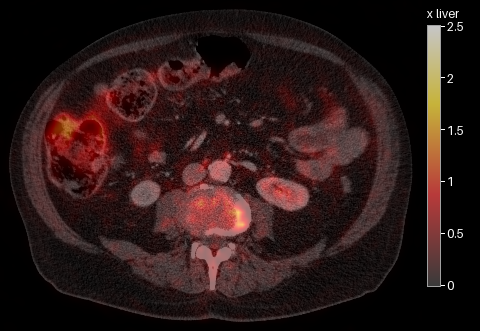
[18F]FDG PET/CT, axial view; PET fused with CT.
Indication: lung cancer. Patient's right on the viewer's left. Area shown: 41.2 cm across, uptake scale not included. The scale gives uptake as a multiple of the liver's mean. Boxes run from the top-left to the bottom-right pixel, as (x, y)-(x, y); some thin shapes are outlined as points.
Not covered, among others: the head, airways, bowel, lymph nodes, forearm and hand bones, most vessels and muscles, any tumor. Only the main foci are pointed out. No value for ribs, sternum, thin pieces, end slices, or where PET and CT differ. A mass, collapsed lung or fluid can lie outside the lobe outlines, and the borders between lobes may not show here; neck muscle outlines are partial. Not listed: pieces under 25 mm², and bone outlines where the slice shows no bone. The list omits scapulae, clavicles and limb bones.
The slice passes through the abdomen.
Structures:
- Left kidney: (257, 177)-(308, 210); mean uptake 0.6 times the liver's
- Right kidney: (130, 180)-(159, 206)
- Aorta: (209, 160)-(229, 181); mean uptake 0.5 times the liver's
- Inferior vena cava: (183, 164)-(205, 184); mean uptake 0.4 times the liver's
- Left deep back muscles: (220, 257)-(282, 295); mean uptake 0.2 times the liver's
- Right deep back muscles: (135, 257)-(205, 290); mean uptake 0.2 times the liver's
- Left psoas: (250, 199)-(271, 239); mean uptake 0.3 times the liver's
- Right psoas: (155, 191)-(183, 236); mean uptake 0.3 times the liver's
- Vertebrae (parts of two levels): (201, 185)-(211, 189) and (230, 197)-(249, 233) and (190, 242)-(197, 258) and (229, 244)-(234, 249) and outline (203, 245) (208, 248) (212, 257) (216, 256) (221, 248) (226, 247) (229, 250) (228, 258) (221, 260) (217, 265) (213, 289) (210, 287) (209, 265) (197, 256) (198, 248)